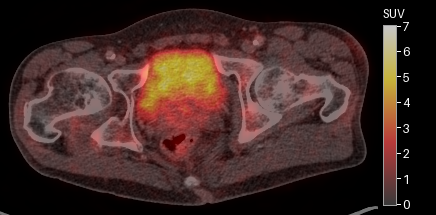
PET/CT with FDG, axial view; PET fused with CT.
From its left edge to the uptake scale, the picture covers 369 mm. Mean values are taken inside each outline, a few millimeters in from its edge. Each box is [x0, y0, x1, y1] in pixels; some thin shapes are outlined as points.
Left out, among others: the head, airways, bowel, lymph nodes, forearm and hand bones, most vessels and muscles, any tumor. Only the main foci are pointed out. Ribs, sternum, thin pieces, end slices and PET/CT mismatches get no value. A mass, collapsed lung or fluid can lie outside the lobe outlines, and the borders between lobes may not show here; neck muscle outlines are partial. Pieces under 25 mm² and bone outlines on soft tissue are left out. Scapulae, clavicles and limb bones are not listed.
The slice passes through the pelvis.
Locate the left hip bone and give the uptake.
Outline 213,52 262,63 262,70 249,85 249,94 252,99 279,111 280,119 249,141 238,141 243,127 243,109 237,79 218,71; SUVmean about 1.0.
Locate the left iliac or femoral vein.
At [242, 40, 255, 52].
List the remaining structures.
Left iliopsoas: [268, 38, 305, 68]; SUVmean about 0.6
Coccyx or lowest sacrum: [186, 175, 197, 185]
Right iliac or femoral artery: [105, 50, 115, 59]
Right hip bone: [91, 65, 148, 150]; SUVmean about 0.9
Right iliopsoas: [80, 52, 104, 69]; SUVmean about 0.4
Right gluteus maximus: [34, 147, 167, 188]; SUVmean about 0.5
Left gluteus maximus: [213, 123, 349, 182]; SUVmean about 0.5
Right iliac or femoral vein: [114, 55, 125, 65]
Left iliac or femoral artery: [254, 35, 264, 46]
There is also increased uptake at [143, 55, 214, 106] (peak SUV 5.7 in this picture).